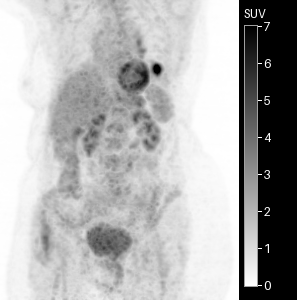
FDG PET of the trunk, maximum intensity projection, left anterior oblique view, rotated 25°, shoulders to thighs, in inverted gray scale.
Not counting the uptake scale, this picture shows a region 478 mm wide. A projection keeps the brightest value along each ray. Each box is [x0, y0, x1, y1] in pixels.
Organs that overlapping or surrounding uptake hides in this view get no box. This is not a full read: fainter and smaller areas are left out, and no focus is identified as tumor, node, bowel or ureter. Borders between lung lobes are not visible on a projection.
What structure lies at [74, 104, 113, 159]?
Right kidney, peak SUV 5.0 in this picture.
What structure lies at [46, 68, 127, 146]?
Liver, projected value about SUV 2.6.
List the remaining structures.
Left kidney: [123, 103, 163, 155]; peak SUV 5.0 in this picture
Heart: [86, 52, 150, 98]; peak SUV 6.6 in this picture
Spleen: [138, 85, 172, 126]; projected value about SUV 2.3
Urinary bladder: [83, 223, 135, 266]; peak SUV 5.3 in this picture
A focus of increased uptake lies in the chest, left of the midline, at [149, 62, 164, 77]; peak above SUV 7, the top of the scale. There is a focus of increased uptake in the chest, left of the midline (peak SUV 3.8 in this picture), at [137, 47, 145, 53].